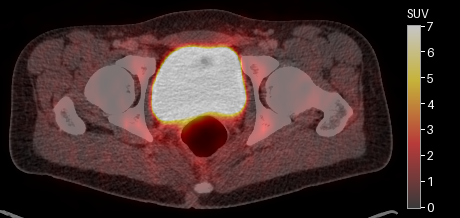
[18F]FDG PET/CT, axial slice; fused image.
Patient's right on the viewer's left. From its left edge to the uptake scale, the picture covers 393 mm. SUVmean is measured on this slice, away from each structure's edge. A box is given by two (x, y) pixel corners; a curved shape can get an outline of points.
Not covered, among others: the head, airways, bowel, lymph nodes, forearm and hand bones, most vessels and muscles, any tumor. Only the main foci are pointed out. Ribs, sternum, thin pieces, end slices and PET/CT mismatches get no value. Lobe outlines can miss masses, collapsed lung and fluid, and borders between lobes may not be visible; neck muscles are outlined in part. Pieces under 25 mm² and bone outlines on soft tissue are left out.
Pelvic level.
| Structure | Location | Uptake |
|---|---|---|
| urinary bladder | (155, 50)-(241, 111) | peak above SUV 7, the top of the scale |
| left external iliac or femoral artery | (269, 40)-(277, 48) | - |
| right external iliac or femoral artery | (113, 40)-(121, 47) | - |
| left external iliac or femoral vein | (259, 41)-(268, 50) | - |
| right external iliac or femoral vein | (124, 40)-(137, 50) | - |
| left gluteus maximus | (221, 129)-(361, 188) | SUVmean 0.7 |
| right gluteus maximus | (38, 129)-(175, 187) | SUVmean 0.7 |
| right gluteus medius | (36, 84)-(55, 117) | SUVmean 0.7 |
| left iliopsoas | (281, 37)-(312, 63) | SUVmean 0.4 |
| right iliopsoas | (79, 37)-(111, 57) | SUVmean 0.6 |
| left acetabulum, superior pubic ramus and ischium | outline (262, 55) (274, 58) (278, 63) (274, 73) (270, 71) (258, 84) (261, 102) (265, 108) (271, 109) (271, 106) (288, 114) (289, 122) (254, 144) (247, 144) (255, 128) (256, 101) (252, 80) (242, 70) (241, 57) | SUVmean 1.3 |
| right hip bone around the acetabulum | (108, 55)-(155, 140) | SUVmean 1.0 |
| coccyx or lowest sacrum | (195, 181)-(209, 191) | - |
| left femur | (266, 66)-(352, 136) | SUVmean 0.5 |
| right femur | (82, 64)-(134, 114) and (53, 96)-(84, 134) | SUVmean 0.4 |
Increased uptake in or close to the urinary bladder lies at (151, 45)-(245, 125); peak above SUV 7, the top of the scale.